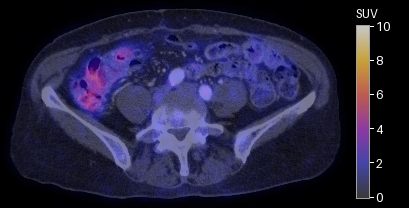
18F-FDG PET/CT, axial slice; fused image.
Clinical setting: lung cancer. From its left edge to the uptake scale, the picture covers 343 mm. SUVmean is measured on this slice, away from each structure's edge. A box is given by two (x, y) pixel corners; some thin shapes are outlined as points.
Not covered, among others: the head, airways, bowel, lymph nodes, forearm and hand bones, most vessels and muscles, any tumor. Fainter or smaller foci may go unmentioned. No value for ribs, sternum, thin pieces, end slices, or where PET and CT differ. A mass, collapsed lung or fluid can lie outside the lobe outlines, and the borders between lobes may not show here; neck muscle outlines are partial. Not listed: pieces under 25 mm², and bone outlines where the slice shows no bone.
Level of the iliac crests.
Outlined structures:
Left iliac artery: (199, 86)-(212, 100)
Right common iliac artery: (168, 69)-(182, 85)
Left common iliac vein: (179, 84)-(196, 94)
Right common iliac vein: (153, 86)-(169, 100)
Left deep back muscles: (191, 150)-(233, 183); SUVmean 0.9
Right deep back muscles: (134, 150)-(178, 186); SUVmean 0.8
Left gluteus medius: (259, 120)-(292, 145)
Right gluteus medius: outline (50, 110) (69, 115) (92, 132) (107, 147) (109, 157) (66, 134) (51, 119); SUVmean 0.6
Left psoas: (213, 83)-(244, 114); SUVmean 1.1
Right psoas: (117, 87)-(150, 120); SUVmean 0.8
Right iliacus: (82, 113)-(106, 128)
Left ilium: outline (313, 90) (315, 99) (304, 111) (265, 129) (253, 141) (244, 163) (237, 159) (234, 152) (237, 133) (270, 120); SUVmean 1.4
Right ilium: outline (46, 84) (68, 109) (97, 129) (116, 136) (126, 146) (129, 168) (117, 165) (107, 144) (72, 114) (43, 102) (40, 92); SUVmean 1.4
Vertebra: outline (162, 106) (183, 112) (192, 110) (205, 123) (222, 127) (219, 134) (208, 134) (204, 142) (194, 140) (190, 143) (186, 152) (187, 174) (180, 174) (179, 156) (172, 149) (160, 151) (158, 139) (150, 142) (137, 139) (137, 133) (153, 123) (154, 113); SUVmean 1.6
Further areas of uptake in the abdomen or pelvis: (90, 73)-(100, 86); peak SUV 4.7 in this picture.